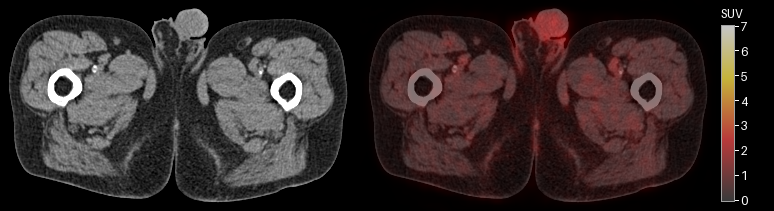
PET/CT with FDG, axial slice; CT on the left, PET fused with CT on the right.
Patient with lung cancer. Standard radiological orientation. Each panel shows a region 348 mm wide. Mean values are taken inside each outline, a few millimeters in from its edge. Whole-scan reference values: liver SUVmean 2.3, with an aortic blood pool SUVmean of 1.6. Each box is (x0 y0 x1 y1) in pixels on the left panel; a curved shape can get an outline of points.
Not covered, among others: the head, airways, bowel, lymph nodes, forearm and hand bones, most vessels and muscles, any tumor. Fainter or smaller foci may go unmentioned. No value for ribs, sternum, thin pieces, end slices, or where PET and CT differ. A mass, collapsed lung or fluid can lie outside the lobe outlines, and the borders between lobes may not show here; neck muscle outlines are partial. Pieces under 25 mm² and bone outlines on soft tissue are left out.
Upper thighs.
Left gluteus maximus (241 132 301 180): mean SUV 0.7. Right gluteus maximus, (47 124 107 172), mean SUV 0.6. Left femur, (270 72 302 110), mean SUV 0.4. Right femur, (47 68 81 106), mean SUV 0.4.